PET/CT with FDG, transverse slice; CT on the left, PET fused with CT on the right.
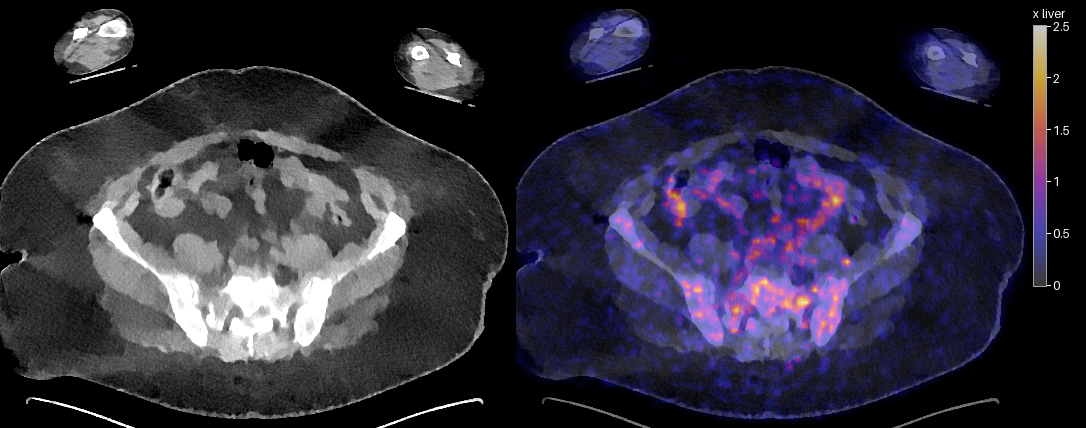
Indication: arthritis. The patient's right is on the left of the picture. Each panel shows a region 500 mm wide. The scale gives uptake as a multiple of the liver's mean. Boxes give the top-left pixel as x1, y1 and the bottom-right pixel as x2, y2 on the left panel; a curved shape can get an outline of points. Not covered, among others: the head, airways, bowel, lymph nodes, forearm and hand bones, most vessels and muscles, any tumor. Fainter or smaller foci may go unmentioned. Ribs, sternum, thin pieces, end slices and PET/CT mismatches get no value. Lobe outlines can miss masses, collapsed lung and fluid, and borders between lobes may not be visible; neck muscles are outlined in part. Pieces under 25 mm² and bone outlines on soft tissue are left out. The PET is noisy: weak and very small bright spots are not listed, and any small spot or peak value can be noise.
The slice passes through the pelvis.
Anatomy and uptake:
Left iliac artery: x1=282 y1=235 x2=288 y2=247
Right iliac artery: x1=209 y1=240 x2=216 y2=249
Left iliac vein: x1=271 y1=251 x2=285 y2=264
Right iliac vein: x1=215 y1=250 x2=222 y2=262
Left deep back muscles: x1=255 y1=330 x2=291 y2=358; mean uptake 0.2 times the liver's
Right deep back muscles: x1=214 y1=331 x2=245 y2=358; mean uptake 0.3 times the liver's
Left gluteus maximus: x1=324 y1=294 x2=387 y2=344; mean uptake 0.2 times the liver's
Right gluteus maximus: x1=100 y1=291 x2=185 y2=350; mean uptake 0.2 times the liver's
Left gluteus medius: x1=331 y1=240 x2=405 y2=310; mean uptake 0.3 times the liver's
Right gluteus medius: x1=89 y1=236 x2=170 y2=312; mean uptake 0.3 times the liver's
Left iliopsoas: x1=284 y1=225 x2=380 y2=273; mean uptake 0.4 times the liver's
Right iliopsoas: x1=121 y1=225 x2=217 y2=273; mean uptake 0.3 times the liver's
Left ilium: outline 390,212 403,218 403,234 386,251 348,272 332,287 320,331 309,343 299,344 295,341 295,322 299,310 308,303 313,279 331,278 374,249; mean uptake 0.9 times the liver's
Right ilium: outline 106,206 114,216 120,237 133,252 159,272 188,279 192,307 205,325 203,346 190,340 175,320 163,282 123,254 93,225 95,213; mean uptake 0.8 times the liver's
Sacrum: x1=192 y1=275 x2=311 y2=331 and outline 264,319 271,321 271,329 256,331 251,336 251,349 246,335 229,329 233,321 238,321 247,330 252,330; mean uptake 1.1 times the liver's